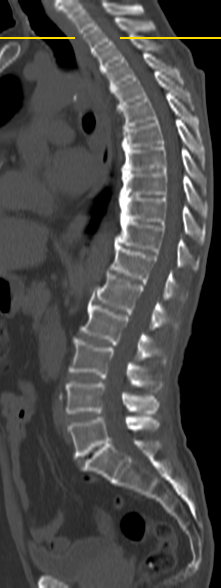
Sagittal CT along the spine; the yellow line, broken over the vertebra, marks the level of the next picture.
The line crosses the T2 vertebral body.
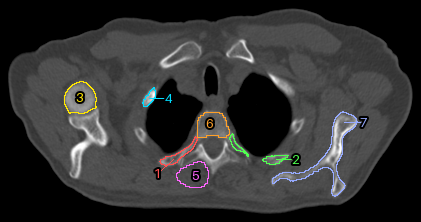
Axial CT, bone window.
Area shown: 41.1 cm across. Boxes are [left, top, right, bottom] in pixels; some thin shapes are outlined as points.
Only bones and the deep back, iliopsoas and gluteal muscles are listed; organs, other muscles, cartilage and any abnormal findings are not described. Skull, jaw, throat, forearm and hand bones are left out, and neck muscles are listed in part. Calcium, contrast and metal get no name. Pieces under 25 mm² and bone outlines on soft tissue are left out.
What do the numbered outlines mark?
1: right rib 3
2: left rib 3
3: right humerus
4: right rib 1
5: right paraspinal muscles
6: T2
7: left scapula
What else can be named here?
Part of T3: outline 224,141 232,152 246,161 246,165 226,162 212,172 202,159 197,159 180,166 183,156 193,152 198,144 209,159 214,160 223,151
Left rib 1: [268, 73, 293, 95]
Left rib 2: [291, 119, 304, 134]
Right rib 2: [136, 128, 145, 143]
Left clavicle: [226, 39, 255, 62]
Right clavicle: [158, 41, 200, 68]
Right scapula: [68, 108, 108, 178]
Left paraspinal muscles: [219, 164, 248, 189]